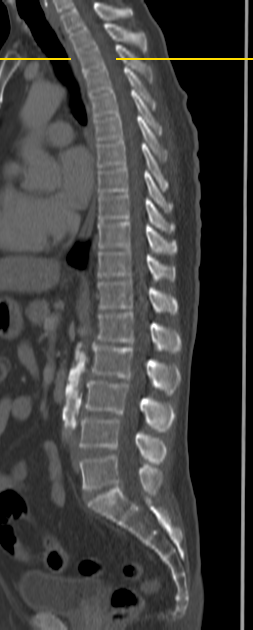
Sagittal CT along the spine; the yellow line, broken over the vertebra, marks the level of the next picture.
Level: T3.
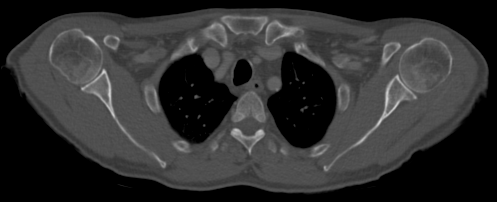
CT, axial slice, bone window.
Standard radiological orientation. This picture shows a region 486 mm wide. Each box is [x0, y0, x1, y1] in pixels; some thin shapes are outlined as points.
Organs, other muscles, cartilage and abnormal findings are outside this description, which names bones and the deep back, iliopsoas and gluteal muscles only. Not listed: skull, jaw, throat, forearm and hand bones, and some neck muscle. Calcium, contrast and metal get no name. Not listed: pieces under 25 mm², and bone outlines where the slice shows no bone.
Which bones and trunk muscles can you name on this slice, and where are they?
The T3 vertebra is at [232, 92, 265, 121] and [231, 129, 263, 151]. The part of T4 is at [269, 143, 274, 150]. Left rib 1: [295, 43, 325, 67]. Left rib 2 at [338, 85, 348, 110]. Left rib 3 at [309, 145, 328, 156]. The left rib 4 is at [281, 147, 287, 153]. The right rib 1 is at [171, 39, 197, 61]. Right rib 2 at [144, 86, 159, 111]. The right rib 3 is at [174, 140, 190, 151]. Right rib 4 at [210, 142, 217, 149]. Sternum at [220, 16, 268, 34]. Left clavicle at [265, 20, 302, 44]. Right clavicle: [201, 22, 226, 45]. Left humerus at [398, 37, 452, 93]. Right humerus at [49, 29, 102, 84]. Left scapula: outline 396,73 416,93 416,98 403,101 362,143 338,157 325,170 325,165 377,122 384,107 385,84 and [381, 42, 400, 67]. Right scapula at outline 102,68 111,82 112,105 117,119 138,143 165,163 163,167 128,138 95,96 81,89 and [103, 35, 118, 49]. The left paraspinal muscles are at [254, 142, 279, 168]. The right paraspinal muscles are at [212, 142, 245, 167].